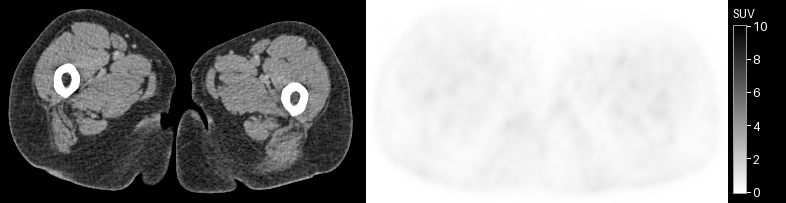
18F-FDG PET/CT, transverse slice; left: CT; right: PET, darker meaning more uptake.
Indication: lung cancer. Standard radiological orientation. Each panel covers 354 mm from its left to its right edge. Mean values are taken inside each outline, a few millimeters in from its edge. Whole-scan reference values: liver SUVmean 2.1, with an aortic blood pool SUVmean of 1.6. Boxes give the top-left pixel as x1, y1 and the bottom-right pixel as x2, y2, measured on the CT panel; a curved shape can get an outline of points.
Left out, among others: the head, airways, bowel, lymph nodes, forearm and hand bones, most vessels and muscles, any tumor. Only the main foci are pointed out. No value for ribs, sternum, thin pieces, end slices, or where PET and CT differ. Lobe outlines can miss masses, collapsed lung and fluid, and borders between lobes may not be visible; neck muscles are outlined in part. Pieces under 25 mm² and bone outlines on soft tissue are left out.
Level of the upper thighs, below the pelvic bones.
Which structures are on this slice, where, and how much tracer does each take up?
Left gluteus maximus, x1=271 y1=127 x2=299 y2=162, SUVmean about 0.5. The right gluteus maximus is at x1=55 y1=121 x2=68 y2=142. Left femur, x1=281 y1=82 x2=307 y2=115, SUVmean about 0.9. Right femur, x1=54 y1=63 x2=79 y2=96, SUVmean about 0.7.